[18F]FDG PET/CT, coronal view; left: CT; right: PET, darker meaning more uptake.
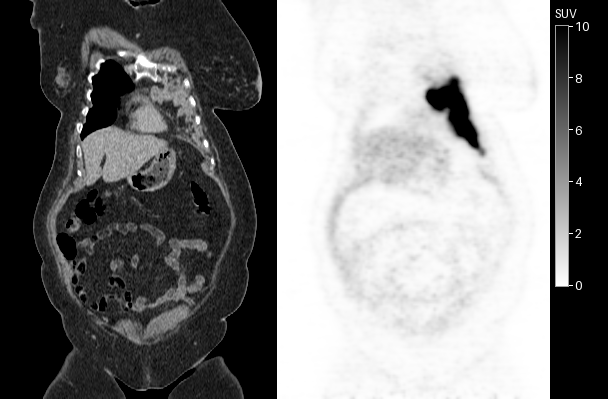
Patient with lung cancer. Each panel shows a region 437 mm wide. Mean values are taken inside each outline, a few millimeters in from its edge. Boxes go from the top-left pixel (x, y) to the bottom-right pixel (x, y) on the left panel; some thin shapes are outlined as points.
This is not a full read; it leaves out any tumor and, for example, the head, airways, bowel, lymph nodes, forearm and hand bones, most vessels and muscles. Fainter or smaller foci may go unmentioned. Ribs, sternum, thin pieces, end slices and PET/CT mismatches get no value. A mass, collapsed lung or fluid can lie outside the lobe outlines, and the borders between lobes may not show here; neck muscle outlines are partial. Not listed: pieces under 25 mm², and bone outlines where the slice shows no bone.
The plane lies in the front part of the trunk.
| Structure | Location | Uptake |
|---|---|---|
| liver | (82, 127) to (165, 184) | SUVmean about 2.1 |
| right middle lobe | (81, 88) to (129, 138) | SUVmean about 0.5 |
| right upper lobe | (91, 62) to (131, 89) | SUVmean about 0.5 |
| stomach | (126, 148) to (175, 190) | SUVmean about 1.3 |
| right ventricle | (134, 96) to (165, 132) | SUVmean about 1.5 |
| sternum | (135, 54) to (156, 80) | - |
| right ribs | (96, 60) to (104, 68) and (88, 73) to (92, 81) and (87, 90) to (90, 100) and (82, 107) to (87, 115) and (77, 124) to (81, 132) and (77, 146) to (80, 156) | - |
| left ribs | (185, 79) to (188, 87) and (190, 97) to (194, 106) and (196, 118) to (198, 123) | - |
Increased uptake in the chest, left of the midline covers (154, 75) to (207, 154) (peak over SUV 10, where the scale ends).